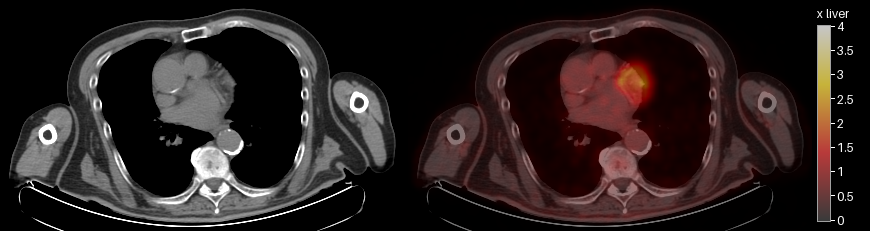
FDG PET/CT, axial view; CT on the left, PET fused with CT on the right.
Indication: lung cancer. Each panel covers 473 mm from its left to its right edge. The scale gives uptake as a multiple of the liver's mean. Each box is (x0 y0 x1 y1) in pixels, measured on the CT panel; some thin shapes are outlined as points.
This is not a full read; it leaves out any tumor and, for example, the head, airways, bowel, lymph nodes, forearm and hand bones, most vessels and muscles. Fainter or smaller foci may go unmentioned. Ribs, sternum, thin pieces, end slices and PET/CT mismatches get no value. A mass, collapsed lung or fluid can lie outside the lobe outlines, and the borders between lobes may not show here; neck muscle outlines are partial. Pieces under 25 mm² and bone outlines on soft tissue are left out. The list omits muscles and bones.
Chest.
The left lower lobe is at (227 104 300 187), mean uptake 0.3 times the liver's. The right lower lobe is at (118 125 211 196), mean uptake 0.3 times the liver's. Right middle lobe (110 81 166 148): mean uptake 0.2 times the liver's. Left upper lobe (189 27 302 114): mean uptake 0.2 times the liver's. Right upper lobe (98 40 170 124): mean uptake 0.2 times the liver's. Left atrium, (176 91 221 127), mean uptake 0.7 times the liver's. The aorta is at (153 59 185 92) and (217 129 241 153), mean uptake 0.7 times the liver's. The pulmonary artery is at (183 54 206 76), mean uptake 0.7 times the liver's.